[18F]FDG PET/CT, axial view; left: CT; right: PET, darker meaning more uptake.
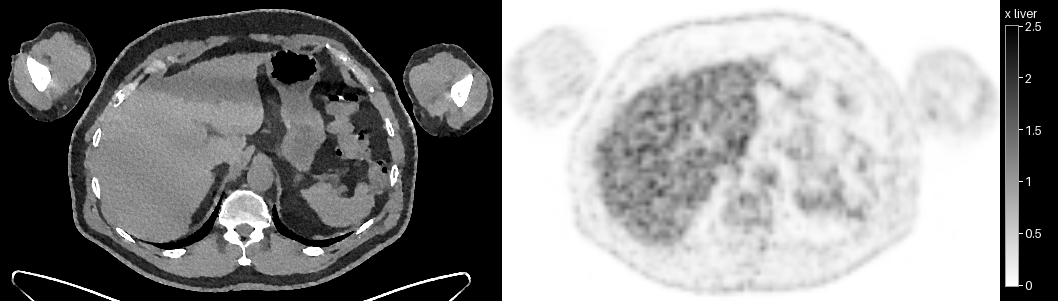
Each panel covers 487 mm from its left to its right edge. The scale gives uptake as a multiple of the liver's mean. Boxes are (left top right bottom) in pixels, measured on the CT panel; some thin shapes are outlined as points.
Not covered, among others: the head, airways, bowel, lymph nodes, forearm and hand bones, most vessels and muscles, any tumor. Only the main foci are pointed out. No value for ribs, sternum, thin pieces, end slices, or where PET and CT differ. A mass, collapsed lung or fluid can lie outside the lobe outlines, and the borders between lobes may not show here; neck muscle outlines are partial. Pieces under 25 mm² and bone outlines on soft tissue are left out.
Lower chest and upper abdomen.
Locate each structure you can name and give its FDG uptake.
Left adrenal at (294 174 300 184). Right adrenal: (210 173 215 186). Liver, (96 52 269 241), here 1.1 times the whole liver's mean. Lower lobe of the left lung at outline 273,213 291,234 305,241 320,242 341,238 327,246 313,246 304,243 297,238 284,235 274,223. Lower lobe of the right lung at outline 218,207 211,227 197,241 171,249 162,247 177,244 197,233 210,220. Spleen, (304 184 373 226), about 0.7 x liver. Stomach with its contents (264 47 324 166): about 0.4 x liver. Aorta, (247 162 273 189), about 0.8 x liver. The IVC is at (212 156 227 166). Portal or splenic vein at (190 118 206 143). Left paraspinal muscles (252 240 317 272): about 0.2 x liver. Right paraspinal muscles (170 240 237 273): about 0.2 x liver. Left humerus (451 73 473 106): about 0.2 x liver. Right humerus, (26 56 51 91), about 0.2 x liver. Vertebrae (parts of two levels), (219 190 270 240) and (230 237 237 243) and (239 259 249 264), about 0.7 x liver. The right ribs are at (115 91 123 105) and (93 129 100 145) and (92 177 99 198) and (117 228 134 242) and (164 249 185 258). Left ribs: (386 119 393 135) and (391 165 397 185) and (357 220 373 233) and (303 246 322 255).